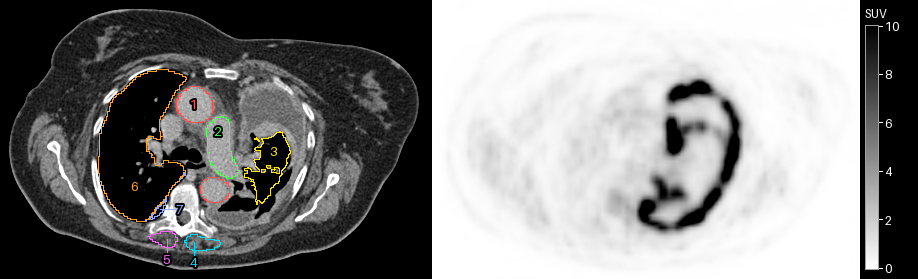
[18F]FDG PET/CT, axial view; left: CT; right: PET, darker meaning more uptake.
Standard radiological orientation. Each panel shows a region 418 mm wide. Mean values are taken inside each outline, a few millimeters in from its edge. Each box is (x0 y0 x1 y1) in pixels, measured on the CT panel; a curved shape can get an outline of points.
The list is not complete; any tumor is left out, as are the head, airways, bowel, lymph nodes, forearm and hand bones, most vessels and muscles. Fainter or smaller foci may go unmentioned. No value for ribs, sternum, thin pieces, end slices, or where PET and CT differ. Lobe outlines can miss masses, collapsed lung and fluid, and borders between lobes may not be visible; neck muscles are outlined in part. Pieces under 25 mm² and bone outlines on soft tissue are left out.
The slice passes through the chest.
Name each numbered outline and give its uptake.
1: aorta, SUVmean 1.6
2: pulmonary artery, SUVmean 1.4
3: left upper lobe, SUVmean 1.2
4: left deep back muscles, SUVmean 0.9
5: right deep back muscles, SUVmean 0.9
6: right upper lobe, SUVmean 0.7
7: right lower lobe
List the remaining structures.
Left lower lobe: (228 206 257 210) and (245 200 255 204)
Left scapula: (296 174 338 220)
Right scapula: outline 52,141 58,143 62,169 72,187 83,198 84,203 76,197 61,175 57,157 47,146
Sternum: (205 68 237 78)
Vertebra: (150 185 212 237); SUVmean 1.9
Right ribs: (128 66 160 80) and (104 90 117 102) and (93 117 102 135) and (92 160 118 219) and (149 205 169 228)
Left ribs: (275 79 292 93) and (303 105 312 119) and (307 131 314 147) and (290 166 305 199) and (199 211 216 231)
Increased uptake in the chest, left of the midline, next to the left upper lobe covers (197 78 310 234) (peak above SUV 10, the top of the scale).